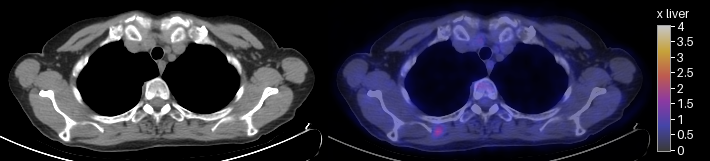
[18F]FDG PET/CT, axial slice; left: CT; right: fused PET/CT.
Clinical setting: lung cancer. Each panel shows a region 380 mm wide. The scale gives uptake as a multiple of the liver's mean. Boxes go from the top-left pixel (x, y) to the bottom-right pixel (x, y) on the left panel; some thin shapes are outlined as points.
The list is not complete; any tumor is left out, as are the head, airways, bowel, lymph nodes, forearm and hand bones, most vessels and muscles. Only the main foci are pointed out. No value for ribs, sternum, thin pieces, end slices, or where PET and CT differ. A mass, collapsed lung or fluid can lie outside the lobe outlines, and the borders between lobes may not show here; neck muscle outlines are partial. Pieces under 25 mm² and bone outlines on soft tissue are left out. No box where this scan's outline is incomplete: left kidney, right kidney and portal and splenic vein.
The slice passes through the chest.
Outlined structures:
Lower lobe of the left lung: (188, 106) to (220, 113)
Upper lobe of the left lung: (162, 43) to (238, 108); about 0.2 x liver
Upper lobe of the right lung: (78, 41) to (157, 115); about 0.2 x liver
Left paraspinal muscles: (161, 117) to (184, 133); about 0.6 x liver
Right paraspinal muscles: (129, 117) to (153, 134); about 0.5 x liver
Left clavicle: (170, 27) to (186, 41)
Right clavicle: (124, 24) to (141, 40); about 0.6 x liver
Left scapula: outline (267, 87) (276, 88) (277, 91) (269, 95) (253, 114) (251, 121) (256, 131) (249, 134) (247, 122) (239, 117) (259, 102) and (214, 115) to (234, 128)
Right scapula: outline (47, 90) (53, 92) (59, 109) (72, 120) (92, 121) (101, 130) (91, 123) (77, 123) (69, 129) (68, 139) (61, 137) (65, 119) (55, 109) (52, 101) (40, 94) (41, 91)
Sternum: (162, 18) to (182, 30) and (133, 16) to (148, 29)
Vertebrae (parts of two levels): (145, 78) to (168, 99) and (144, 105) to (151, 108) and (162, 105) to (169, 110) and (144, 109) to (152, 113) and (154, 110) to (168, 123) and (171, 111) to (182, 120) and (132, 112) to (143, 121); about 0.9 x liver
Right ribs: (101, 30) to (115, 45) and (73, 58) to (87, 76) and (74, 88) to (81, 102) and outline (139, 104) (141, 104) (128, 119) (106, 122) (97, 118) (129, 113)
Left ribs: (196, 27) to (211, 44) and (228, 56) to (240, 73) and (236, 87) to (242, 100) and outline (173, 103) (197, 115) (229, 110) (214, 119) (202, 119) (185, 115)